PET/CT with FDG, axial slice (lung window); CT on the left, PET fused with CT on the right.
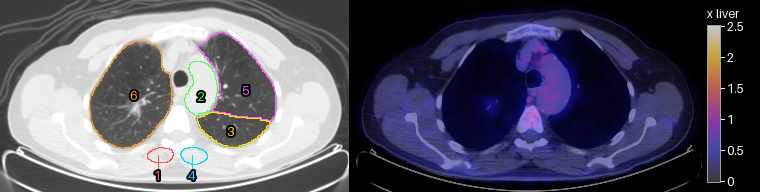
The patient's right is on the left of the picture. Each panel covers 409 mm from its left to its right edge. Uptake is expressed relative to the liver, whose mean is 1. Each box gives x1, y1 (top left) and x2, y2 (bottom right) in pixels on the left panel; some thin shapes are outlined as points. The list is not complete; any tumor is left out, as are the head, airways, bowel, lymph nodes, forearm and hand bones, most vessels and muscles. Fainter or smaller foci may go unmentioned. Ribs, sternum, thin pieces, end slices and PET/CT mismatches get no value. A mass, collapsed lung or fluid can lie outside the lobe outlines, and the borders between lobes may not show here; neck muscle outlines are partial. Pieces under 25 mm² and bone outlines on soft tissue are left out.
The slice passes through the chest.
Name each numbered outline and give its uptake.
1: right paraspinal muscles, about 0.3 x liver
2: aorta, about 0.7 x liver
3: lower lobe of the left lung, about 0.2 x liver
4: left paraspinal muscles, about 0.3 x liver
5: upper lobe of the left lung, about 0.1 x liver
6: upper lobe of the right lung, about 0.2 x liver
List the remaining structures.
Left scapula: outline 296,117 302,123 292,131 283,144 263,157 258,171 249,163 242,163 236,167 235,163 240,158 253,157 281,143 288,136
Right scapula: outline 55,113 63,115 64,129 75,143 98,159 113,160 116,163 115,171 91,171 87,158 68,140 61,126 52,118
Sternum: x1=155 y1=23 x2=199 y2=39
Vertebra: x1=164 y1=107 x2=189 y2=132 and x1=162 y1=139 x2=193 y2=149; about 0.8 x liver
Right ribs: x1=106 y1=45 x2=121 y2=66 and x1=84 y1=95 x2=88 y2=108 and x1=84 y1=120 x2=91 y2=131 and x1=96 y1=141 x2=111 y2=152
Left ribs: x1=229 y1=31 x2=248 y2=48 and x1=275 y1=82 x2=280 y2=96 and x1=275 y1=109 x2=281 y2=121 and x1=257 y1=132 x2=270 y2=144 and x1=218 y1=149 x2=230 y2=153